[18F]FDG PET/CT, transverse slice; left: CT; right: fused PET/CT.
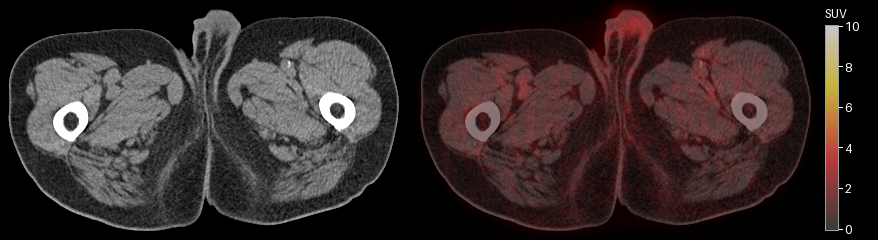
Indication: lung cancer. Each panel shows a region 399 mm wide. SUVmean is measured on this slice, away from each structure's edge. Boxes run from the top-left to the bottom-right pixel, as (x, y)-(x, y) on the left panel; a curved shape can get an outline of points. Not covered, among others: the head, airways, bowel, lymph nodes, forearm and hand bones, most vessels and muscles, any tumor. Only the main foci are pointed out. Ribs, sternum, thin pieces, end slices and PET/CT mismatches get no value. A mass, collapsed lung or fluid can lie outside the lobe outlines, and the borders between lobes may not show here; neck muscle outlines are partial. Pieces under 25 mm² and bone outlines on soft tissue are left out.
Level of the upper thighs, below the pelvic bones.
Outlined structures:
Left gluteus maximus: (285, 143)-(347, 193); mean SUV 0.8
Right gluteus maximus: (74, 159)-(137, 201); mean SUV 0.7
Left femur: (319, 92)-(355, 129); mean SUV 0.8
Right femur: (53, 101)-(87, 141); mean SUV 0.8